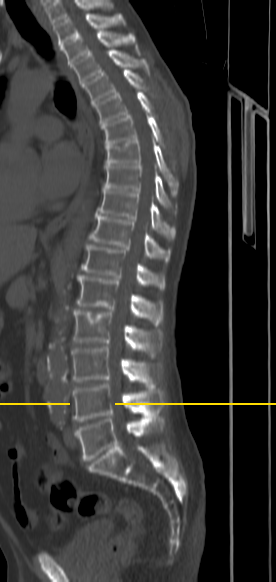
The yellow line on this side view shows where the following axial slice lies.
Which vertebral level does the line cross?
The slice is at L4.
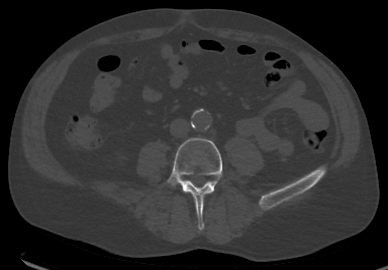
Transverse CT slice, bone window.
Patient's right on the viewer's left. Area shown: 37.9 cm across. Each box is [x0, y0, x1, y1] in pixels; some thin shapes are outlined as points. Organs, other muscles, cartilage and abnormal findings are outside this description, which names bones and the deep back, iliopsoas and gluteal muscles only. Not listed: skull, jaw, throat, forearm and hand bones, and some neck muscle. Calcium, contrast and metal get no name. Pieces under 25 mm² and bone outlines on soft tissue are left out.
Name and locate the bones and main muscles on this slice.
Structures:
L4 vertebra: [167, 138, 221, 229]
Left ilium: outline 323,166 324,174 308,189 270,208 260,207 262,196
Left deep back muscles: [206, 195, 255, 241]
Right deep back muscles: [136, 194, 194, 240]
Left psoas: [227, 137, 261, 176]
Right psoas: [137, 142, 167, 178]